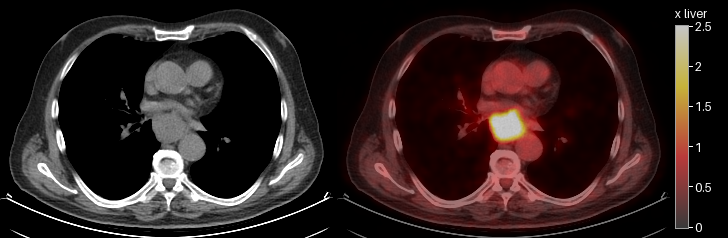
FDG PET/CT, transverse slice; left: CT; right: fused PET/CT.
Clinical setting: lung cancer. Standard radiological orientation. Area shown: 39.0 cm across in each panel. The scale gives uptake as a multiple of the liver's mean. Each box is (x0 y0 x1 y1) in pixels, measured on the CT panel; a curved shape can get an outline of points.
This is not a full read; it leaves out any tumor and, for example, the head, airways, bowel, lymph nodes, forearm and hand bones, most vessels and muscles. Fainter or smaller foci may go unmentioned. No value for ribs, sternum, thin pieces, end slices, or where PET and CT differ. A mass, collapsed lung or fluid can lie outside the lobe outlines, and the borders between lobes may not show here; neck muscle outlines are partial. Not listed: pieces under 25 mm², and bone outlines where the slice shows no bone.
Chest.
Left lower lobe (191 118 276 196): mean uptake 0.2 times the liver's. Right lower lobe (61 119 159 199): mean uptake 0.2 times the liver's. The right middle lobe is at (59 45 147 123), mean uptake 0.2 times the liver's. Left upper lobe, (191 32 280 134), mean uptake 0.1 times the liver's. Right upper lobe: outline 111,35 127,37 144,44 171,44 148,66 113,46 91,45 99,38. The left atrium is at (159 101 189 131), overlapped by the focus. Right atrium: (144 65 155 84). Aorta, (157 62 185 93) and (178 133 206 160), mean uptake 0.7 times the liver's. Pulmonary artery (187 63 210 86): mean uptake 0.6 times the liver's. The left deep back muscles are at (173 196 204 212), mean uptake 0.4 times the liver's. Right deep back muscles (136 196 165 213): mean uptake 0.3 times the liver's. Left scapula: (270 154 302 183). Right scapula: (38 163 76 192). The sternum is at (155 29 188 40). Vertebrae (parts of two levels): (154 151 181 179) and (142 173 164 202) and (173 181 182 190) and (185 191 191 198) and (164 193 174 204). Right ribs at (61 58 74 79) and (52 101 57 118) and (57 131 65 152) and outline 152,173 155,183 142,197 117,207 97,204 81,189 76,180 79,178 92,193 103,200 119,201 141,190. Left ribs at (257 42 277 71) and (281 101 286 120) and (273 137 282 158) and outline 184,174 198,189 220,199 232,199 256,183 258,185 249,196 236,204 219,204 200,199 182,181.
There is a focus of increased uptake at the edge of the left atrium (peak above 2.5 times the liver's mean, the top of the scale), at (152 111 188 140).